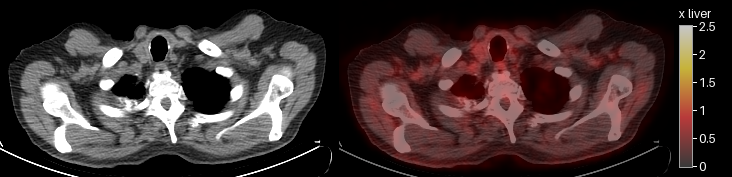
PET/CT with FDG, axial view; CT on the left, PET fused with CT on the right.
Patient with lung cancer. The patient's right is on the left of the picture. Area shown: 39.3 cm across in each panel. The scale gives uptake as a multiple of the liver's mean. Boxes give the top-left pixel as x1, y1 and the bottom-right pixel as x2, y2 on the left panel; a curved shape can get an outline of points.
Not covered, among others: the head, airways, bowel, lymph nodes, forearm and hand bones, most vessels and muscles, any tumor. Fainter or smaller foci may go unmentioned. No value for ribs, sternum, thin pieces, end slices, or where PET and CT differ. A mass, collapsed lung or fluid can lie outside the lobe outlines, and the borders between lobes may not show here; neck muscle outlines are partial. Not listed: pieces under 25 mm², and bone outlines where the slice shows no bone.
Level of the thoracic inlet.
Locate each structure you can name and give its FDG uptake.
Outlined structures:
- Upper lobe of the left lung: x1=182 y1=68 x2=229 y2=113; about 0.3 x liver
- Upper lobe of the right lung: x1=112 y1=75 x2=143 y2=98
- Left lobe of the thyroid: x1=167 y1=36 x2=176 y2=49
- Right lobe of the thyroid: x1=140 y1=38 x2=150 y2=60
- Left paraspinal muscles: x1=175 y1=116 x2=196 y2=138; about 0.2 x liver
- Right paraspinal muscles: x1=140 y1=116 x2=166 y2=138; about 0.3 x liver
- Left clavicle: x1=199 y1=41 x2=221 y2=56
- Right clavicle: x1=103 y1=49 x2=121 y2=67
- Left humerus: x1=275 y1=70 x2=291 y2=79
- Right humerus: x1=41 y1=84 x2=66 y2=101
- Left scapula: outline 273,76 288,79 293,85 290,94 278,103 282,116 280,136 277,139 269,138 272,120 267,113 245,120 219,136 223,129 243,119 258,107; about 0.3 x liver
- Right scapula: outline 65,97 70,106 92,128 74,123 68,125 65,139 70,150 60,151 54,142 54,132 62,121 58,116 49,113 43,103 46,100 55,102; about 0.3 x liver
- Vertebrae (parts of three levels): x1=149 y1=75 x2=178 y2=95 and outline 169,94 175,94 183,107 173,122 174,142 161,118 154,114 144,114 153,99 158,97 161,97 161,108 169,110 172,105 167,95 and x1=190 y1=119 x2=197 y2=126; about 0.4 x liver
- Right ribs: x1=100 y1=80 x2=113 y2=89 and outline 148,96 149,103 147,106 135,110 131,109 119,116 106,114 98,107 98,105 116,109 123,109 126,105 133,107 136,103 142,103
- Left ribs: x1=216 y1=66 x2=232 y2=76 and x1=230 y1=86 x2=241 y2=100 and x1=179 y1=88 x2=184 y2=99 and x1=195 y1=112 x2=231 y2=122